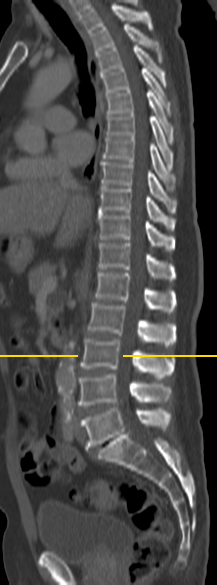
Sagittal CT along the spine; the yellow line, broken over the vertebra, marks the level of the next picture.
The slice is at L3.
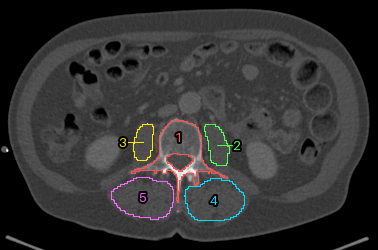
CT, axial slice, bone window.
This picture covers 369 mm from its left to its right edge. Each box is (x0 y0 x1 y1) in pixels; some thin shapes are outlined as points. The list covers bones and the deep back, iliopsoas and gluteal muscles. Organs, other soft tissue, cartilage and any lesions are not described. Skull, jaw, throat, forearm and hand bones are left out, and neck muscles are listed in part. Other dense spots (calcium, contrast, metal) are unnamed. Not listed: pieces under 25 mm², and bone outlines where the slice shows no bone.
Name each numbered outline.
1: L3 vertebra
2: left psoas
3: right psoas
4: left deep back muscles
5: right deep back muscles
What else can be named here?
Part of L2: (187 175 192 180)